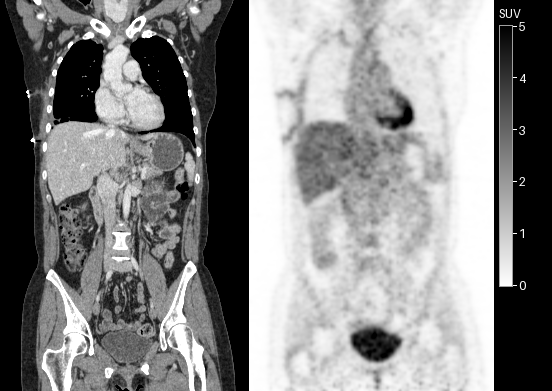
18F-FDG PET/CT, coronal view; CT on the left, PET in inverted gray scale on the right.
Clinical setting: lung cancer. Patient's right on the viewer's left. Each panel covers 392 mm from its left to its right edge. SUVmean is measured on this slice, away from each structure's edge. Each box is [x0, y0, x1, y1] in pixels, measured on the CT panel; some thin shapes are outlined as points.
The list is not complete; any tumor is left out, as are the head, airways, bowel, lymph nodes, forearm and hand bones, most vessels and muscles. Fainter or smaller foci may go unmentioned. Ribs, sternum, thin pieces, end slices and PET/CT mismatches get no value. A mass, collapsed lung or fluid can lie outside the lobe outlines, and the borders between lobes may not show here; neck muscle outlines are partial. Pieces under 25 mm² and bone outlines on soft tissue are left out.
The plane lies in the middle of the trunk.
| Structure | Location | Uptake |
|---|---|---|
| urinary bladder | [102, 329, 151, 361] | peak over SUV 5, where the scale ends |
| right kidney | [82, 203, 86, 209] | - |
| liver | [45, 121, 128, 204] and [140, 134, 155, 139] | SUVmean about 2.7 |
| left lower lobe | outline 185,100 188,100 191,112 193,143 187,135 178,131 139,132 159,128 165,120 165,113 175,104 | SUVmean about 0.5, well below the liver |
| right lower lobe | [54, 113, 97, 123] | - |
| right middle lobe | [54, 80, 98, 118] | SUVmean about 0.5, well below the liver |
| left upper lobe | [130, 36, 187, 112] | SUVmean about 0.5, well below the liver |
| right upper lobe | [55, 39, 101, 82] | SUVmean about 0.6, well below the liver |
| pancreas | [144, 163, 162, 177] | SUVmean about 1.9, below the liver |
| spleen | [184, 153, 195, 180] | SUVmean about 1.9, below the liver |
| stomach | [133, 133, 182, 170] | SUVmean about 1.4, below the liver |
| left thyroid lobe | [118, 0, 126, 22] | SUVmean about 1.7, below the liver |
| right thyroid lobe | [104, 0, 117, 22] | SUVmean about 1.8, below the liver |
| myocardium | outline 143,89 155,93 164,106 164,120 159,126 151,129 137,128 130,124 128,118 129,112 137,123 150,124 154,123 159,117 157,104 150,96 141,92 | SUVmean about 3.6, above the liver |
| left atrium | [126, 88, 140, 110] | - |
| right atrium | [94, 86, 124, 122] | SUVmean about 1.9, below the liver |
| left ventricle | [130, 93, 158, 123] and [127, 93, 129, 98] | SUVmean about 2.9, similar to the liver |
| aorta | [104, 46, 131, 95] and [122, 183, 129, 215] | SUVmean about 1.8, below the liver |
| left iliac artery | [130, 256, 138, 270] and [149, 299, 152, 307] | - |
| right iliac artery | [104, 270, 112, 283] and [96, 291, 100, 301] | - |
| left iliac vein | [113, 260, 131, 271] | - |
| left external iliac vein | [149, 308, 155, 318] | - |
| right common iliac vein | [104, 258, 112, 271] | - |
| right iliac vein | [92, 302, 99, 314] | - |
| inferior vena cava | [96, 171, 115, 253] and [107, 123, 115, 130] | SUVmean about 1.7, below the liver |
| portal and splenic vein | [141, 166, 146, 178] and [80, 163, 87, 167] | - |
| pulmonary artery | [122, 59, 138, 78] | SUVmean about 2.0, below the liver |
| left gluteus medius | [190, 275, 209, 335] | SUVmean about 0.8 |
| right gluteus medius | [38, 282, 54, 351] | SUVmean about 0.8 |
| left gluteus minimus | outline 187,286 190,289 191,313 195,324 200,330 200,337 197,336 196,331 185,316 183,297 | SUVmean about 0.9 |
| right gluteus minimus | [47, 291, 65, 347] | SUVmean about 1.1 |
| left iliopsoas | [141, 254, 181, 317] | SUVmean about 0.9 |
| right iliopsoas | [62, 238, 101, 317] | SUVmean about 0.8 |
| left ilium and acetabulum | outline 189,260 195,266 195,272 187,280 183,292 181,314 185,321 164,335 165,348 162,349 160,345 160,329 163,318 172,304 180,286 185,265 | SUVmean about 1.1 |
| left inferior pubic (ischiopubic) ramus | [140, 363, 148, 373] | - |
| right ilium and acetabulum | outline 50,269 56,273 64,290 87,323 91,337 92,354 88,354 88,344 86,345 80,337 75,335 66,336 64,333 67,324 66,308 62,293 46,277 | SUVmean about 1.0 |
| right inferior pubic (ischiopubic) ramus | [104, 368, 112, 377] | - |
| left clavicle | [126, 16, 145, 37] | SUVmean about 0.8 |
| right clavicle | [90, 19, 109, 35] | SUVmean about 0.7 |
| left femur | [167, 324, 205, 390] | SUVmean about 0.6 |
| right femur | [41, 332, 86, 390] | SUVmean about 0.6 |
| left humerus | [190, 5, 197, 13] | - |
| right humerus | [33, 0, 40, 5] and [37, 13, 42, 18] | - |
| vertebrae (parts of two levels) | [112, 232, 129, 248] and [112, 256, 126, 261] | - |
| right ribs | [82, 32, 92, 38] and [68, 41, 72, 47] and [57, 57, 61, 62] and [52, 70, 56, 75] and [49, 88, 52, 95] and [47, 104, 50, 111] and [46, 123, 49, 131] and [43, 142, 45, 150] and [43, 170, 45, 178] | - |
| left ribs | [142, 29, 155, 37] and [167, 39, 172, 43] and [179, 57, 182, 62] and [183, 70, 187, 75] and [187, 89, 190, 96] and [192, 108, 195, 114] and [194, 126, 196, 133] and [196, 147, 199, 154] and [196, 173, 198, 182] | - |